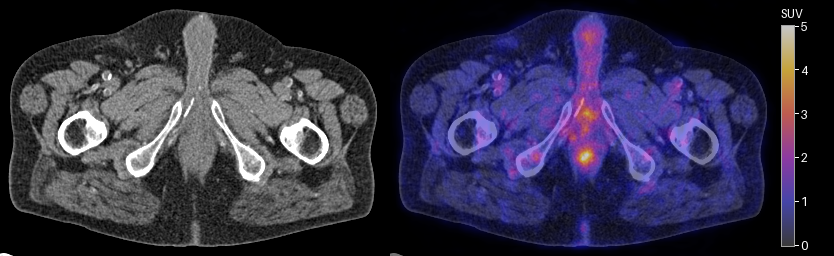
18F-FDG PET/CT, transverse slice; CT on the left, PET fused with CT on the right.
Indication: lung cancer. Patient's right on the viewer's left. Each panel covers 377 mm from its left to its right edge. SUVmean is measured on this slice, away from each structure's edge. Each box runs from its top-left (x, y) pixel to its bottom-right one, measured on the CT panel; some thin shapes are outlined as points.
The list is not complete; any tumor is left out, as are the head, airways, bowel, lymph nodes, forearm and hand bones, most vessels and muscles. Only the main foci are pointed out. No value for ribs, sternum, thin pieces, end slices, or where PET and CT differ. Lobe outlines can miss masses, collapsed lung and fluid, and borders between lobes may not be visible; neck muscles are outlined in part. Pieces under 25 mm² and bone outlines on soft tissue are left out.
Pelvis.
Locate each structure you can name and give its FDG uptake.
Structures:
- Left gluteus maximus: (234, 174) to (349, 222); SUVmean 0.7
- Right gluteus maximus: (40, 170) to (156, 222); SUVmean 0.6
- Left iliopsoas: (297, 110) to (304, 115)
- Right iliopsoas: (86, 102) to (93, 109)
- Left inferior pubic (ischiopubic) ramus and ischium: outline (213, 100) (218, 103) (233, 136) (264, 160) (258, 181) (243, 178) (240, 173) (236, 153) (225, 141) (211, 110); SUVmean 1.1
- Right inferior pubic (ischiopubic) ramus and ischium: outline (179, 100) (181, 113) (172, 132) (156, 151) (152, 167) (144, 175) (133, 175) (126, 167) (126, 157) (162, 132); SUVmean 1.5
- Left femur: (280, 118) to (328, 164); SUVmean 0.7
- Right femur: (58, 111) to (106, 155); SUVmean 0.8
There is increased uptake outside the named organs at (190, 152) to (200, 161) (peak above SUV 5, the top of the scale).